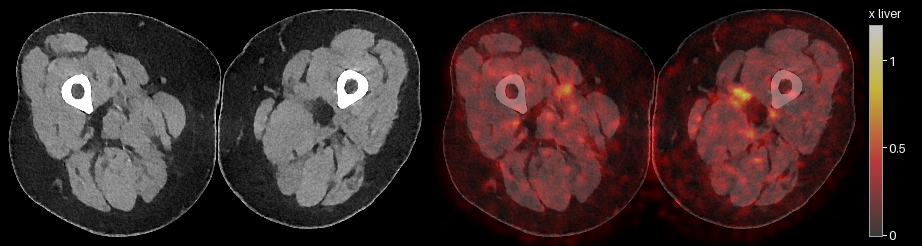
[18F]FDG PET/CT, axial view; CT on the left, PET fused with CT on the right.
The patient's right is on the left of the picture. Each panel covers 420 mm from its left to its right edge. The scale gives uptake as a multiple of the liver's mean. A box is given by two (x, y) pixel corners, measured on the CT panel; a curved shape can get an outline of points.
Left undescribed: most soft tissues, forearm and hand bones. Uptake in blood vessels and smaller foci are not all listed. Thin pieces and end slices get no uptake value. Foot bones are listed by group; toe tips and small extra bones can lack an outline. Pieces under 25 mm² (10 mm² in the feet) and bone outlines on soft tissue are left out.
Thighs.
[{"structure": "left femur", "location": "(337, 68)-(368, 107)", "uptake": "mean uptake 0.2 times the liver's"}, {"structure": "right femur", "location": "(62, 72)-(93, 111)", "uptake": "mean uptake 0.2 times the liver's"}]